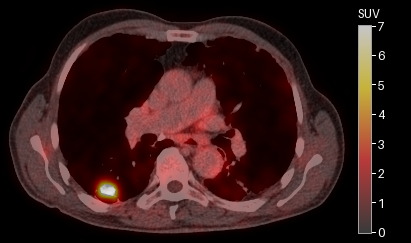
PET/CT with FDG, axial slice; fused image.
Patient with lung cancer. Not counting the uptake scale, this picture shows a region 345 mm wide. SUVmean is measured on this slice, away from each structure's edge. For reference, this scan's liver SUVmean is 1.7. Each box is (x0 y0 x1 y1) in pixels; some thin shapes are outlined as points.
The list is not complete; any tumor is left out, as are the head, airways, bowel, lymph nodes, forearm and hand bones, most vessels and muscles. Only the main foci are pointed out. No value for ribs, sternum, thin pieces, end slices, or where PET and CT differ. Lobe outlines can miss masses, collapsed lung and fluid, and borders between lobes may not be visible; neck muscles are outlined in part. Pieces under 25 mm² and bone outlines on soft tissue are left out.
The slice passes through the chest.
Left lower lobe (205 127 296 200): SUVmean about 0.8, below the liver. Right lower lobe, (65 136 153 200) and (159 141 167 149), SUVmean about 0.7, below the liver. Right middle lobe, (59 90 128 155), SUVmean about 0.4, well below the liver. The left upper lobe is at (185 38 296 141), SUVmean about 0.6, well below the liver. Right upper lobe, (60 35 168 109), SUVmean about 0.5, well below the liver. Aorta, (159 70 190 101) and (193 147 222 178), SUVmean about 1.5, similar to the liver. Pulmonary artery (133 78 215 134) and (234 136 245 155): SUVmean about 1.4, below the liver. Left deep back muscles (179 202 215 220): SUVmean about 0.6. Right deep back muscles, (136 202 168 221), SUVmean about 1.0. Left scapula at (278 155 321 205). Right scapula at (31 136 64 193). Sternum: (166 30 196 42). The vertebrae (parts of two levels) are at outline 165,149 176,149 182,156 187,165 188,186 198,190 207,199 207,205 183,197 178,200 160,198 148,208 140,206 146,196 159,188 157,158 and (171 204 176 218), SUVmean about 1.6. The right ribs are at (57 49 81 92) and (51 125 58 148) and (60 164 68 184) and (151 176 157 186) and (137 193 147 206) and (80 195 107 211). Left ribs at (293 89 301 121) and (296 139 302 155) and (282 170 292 188) and (190 175 198 187) and outline 205,192 216,199 229,202 256,199 261,203 252,211 229,209 217,205 215,202 217,201 209,199.
There is a focus of increased uptake in the right lung field, in or next to the right lower lobe (peak over SUV 7, where the scale ends), at (95 179 119 201).